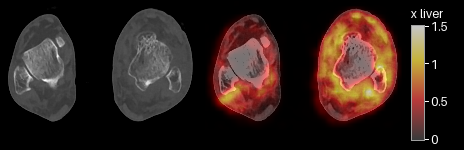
FDG PET/CT, axial view (bone window); left: CT; right: fused PET/CT.
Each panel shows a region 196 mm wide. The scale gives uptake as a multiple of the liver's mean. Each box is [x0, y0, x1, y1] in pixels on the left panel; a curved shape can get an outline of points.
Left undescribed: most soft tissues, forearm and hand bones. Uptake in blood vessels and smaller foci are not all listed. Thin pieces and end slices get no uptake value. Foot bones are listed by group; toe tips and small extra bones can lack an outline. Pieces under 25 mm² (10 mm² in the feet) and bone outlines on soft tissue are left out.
Ankle or foot level.
| Structure | Location | Uptake |
|---|---|---|
| left fibula | [164, 66, 181, 91] | - |
| right fibula | [14, 66, 36, 92] | mean uptake 0.1 times the liver's |
| right tibia | [53, 36, 65, 48] | - |
| left tarsal bones | [129, 33, 171, 89] | mean uptake 0.2 times the liver's |
| right tarsal bones | [23, 38, 63, 88] | mean uptake 0.1 times the liver's |
Increased uptake in the left ankle or foot, next to the left tarsal bones covers [115, 25, 176, 103] (peak uptake 1.4 times the liver's mean). Focal uptake in the left ankle or foot, next to the left tarsal bones, at [170, 49, 187, 85]: peak uptake 1.3 times the liver's mean. A focus of increased uptake lies in the right ankle or foot, next to the right fibula, at [15, 86, 35, 102]; peak uptake 1.1 times the liver's mean. A blood vessel, other physiologic uptake, inflammation or a lesion can look like this.